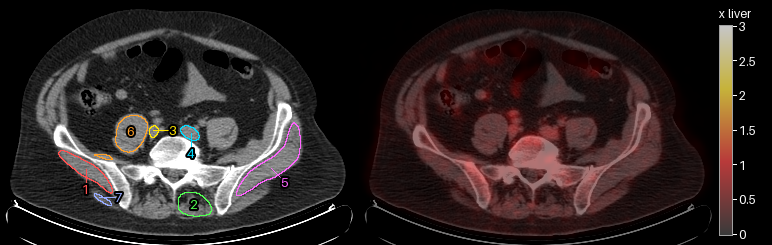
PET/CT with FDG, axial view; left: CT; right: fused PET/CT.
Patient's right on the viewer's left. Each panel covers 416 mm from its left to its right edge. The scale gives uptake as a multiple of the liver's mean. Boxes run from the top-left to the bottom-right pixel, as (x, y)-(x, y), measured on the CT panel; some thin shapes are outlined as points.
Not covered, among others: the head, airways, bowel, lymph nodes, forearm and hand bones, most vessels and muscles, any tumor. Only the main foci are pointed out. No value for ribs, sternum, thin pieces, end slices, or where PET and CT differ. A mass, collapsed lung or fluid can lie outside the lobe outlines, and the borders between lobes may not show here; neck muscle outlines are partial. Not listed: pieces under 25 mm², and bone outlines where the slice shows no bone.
Pelvic level.
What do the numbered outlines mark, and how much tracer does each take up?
1: right gluteus medius, mean uptake 0.3 times the liver's
2: left deep back muscles, mean uptake 0.3 times the liver's
3: right iliac vein
4: left iliac vein
5: left gluteus medius, mean uptake 0.3 times the liver's
6: right psoas and iliacus, mean uptake 0.3 times the liver's
7: right gluteus maximus
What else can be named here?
Left iliac artery: (198, 120)-(205, 126)
Right iliac artery: (153, 118)-(161, 124)
Right deep back muscles: (133, 186)-(168, 217); mean uptake 0.3 times the liver's
Left gluteus maximus: (233, 186)-(266, 209)
Left psoas: (205, 118)-(236, 148); mean uptake 0.3 times the liver's
Left iliacus: outline (272, 113) (275, 115) (275, 126) (269, 145) (250, 159) (237, 163) (235, 156) (262, 135); mean uptake 0.3 times the liver's
Left ilium: outline (280, 103) (287, 104) (291, 112) (280, 142) (271, 153) (241, 175) (231, 193) (230, 205) (219, 214) (215, 205) (219, 185) (232, 166) (246, 165) (267, 149) (275, 132); mean uptake 0.4 times the liver's
Right ilium: outline (59, 125) (64, 126) (82, 152) (95, 159) (115, 164) (128, 184) (130, 200) (126, 208) (117, 201) (117, 193) (111, 181) (98, 165) (56, 144) (54, 131); mean uptake 0.5 times the liver's
Sacrum: (122, 158)-(229, 193); mean uptake 0.5 times the liver's
Vertebra: (150, 136)-(197, 160); mean uptake 0.6 times the liver's